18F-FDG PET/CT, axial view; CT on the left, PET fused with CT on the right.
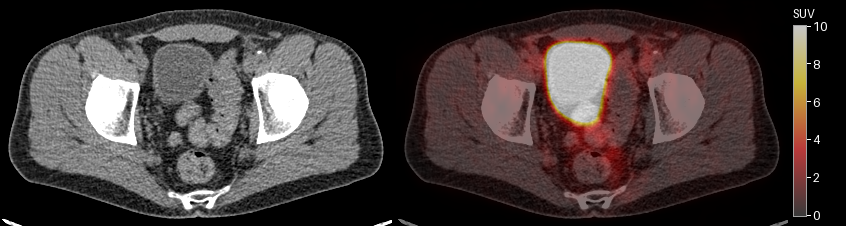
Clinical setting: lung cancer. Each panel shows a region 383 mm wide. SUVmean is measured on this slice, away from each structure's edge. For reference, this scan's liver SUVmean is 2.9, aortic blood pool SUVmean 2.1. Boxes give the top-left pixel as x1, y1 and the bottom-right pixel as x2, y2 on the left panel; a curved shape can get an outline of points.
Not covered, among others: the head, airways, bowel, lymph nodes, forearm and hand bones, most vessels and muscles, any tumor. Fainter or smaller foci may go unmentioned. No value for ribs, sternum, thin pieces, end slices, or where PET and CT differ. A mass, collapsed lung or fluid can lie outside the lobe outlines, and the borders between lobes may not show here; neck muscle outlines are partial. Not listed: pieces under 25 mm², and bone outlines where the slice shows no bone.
Pelvis.
Bladder x1=153 y1=45 x2=212 y2=102: peak above the display maximum of SUV 10. Left external iliac or femoral artery at x1=258 y1=50 x2=266 y2=58. The right external iliac or femoral artery is at x1=124 y1=50 x2=132 y2=58. Left external iliac or femoral vein: x1=244 y1=54 x2=258 y2=72. Right external iliac or femoral vein: x1=133 y1=53 x2=147 y2=70. Left gluteus maximus, outline 352,128 355,131 355,155 343,166 296,176 254,195 233,195 236,183 253,168 279,154 312,147, mean SUV 0.6. The right gluteus maximus is at outline 35,123 55,137 97,148 134,163 157,183 169,201 153,201 98,176 44,164 36,158 31,146 31,131, mean SUV 0.5. The left gluteus medius is at x1=313 y1=60 x2=354 y2=139, mean SUV 0.6. The right gluteus medius is at x1=31 y1=62 x2=70 y2=138, mean SUV 0.6. Left gluteus minimus, x1=299 y1=80 x2=326 y2=133, mean SUV 0.5. Right gluteus minimus x1=62 y1=74 x2=95 y2=133: mean SUV 0.8. Left iliopsoas muscle x1=261 y1=39 x2=309 y2=70: mean SUV 0.8. The right iliopsoas muscle is at x1=84 y1=42 x2=134 y2=78, mean SUV 0.9. Left iliac bone and acetabulum, x1=252 y1=73 x2=308 y2=142, mean SUV 0.8. Right iliac bone and acetabulum, x1=85 y1=76 x2=138 y2=144, mean SUV 0.9. Sacrum at outline 225,187 229,187 215,197 211,207 207,207 208,200 205,199 190,201 191,207 187,209 180,198 168,195 218,191.
On PET there is increased uptake at x1=147 y1=41 x2=216 y2=126, in or next to the bladder (peak above the display maximum of SUV 10).